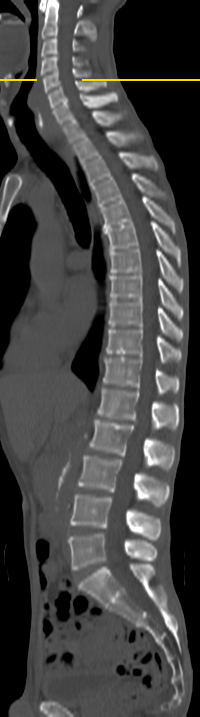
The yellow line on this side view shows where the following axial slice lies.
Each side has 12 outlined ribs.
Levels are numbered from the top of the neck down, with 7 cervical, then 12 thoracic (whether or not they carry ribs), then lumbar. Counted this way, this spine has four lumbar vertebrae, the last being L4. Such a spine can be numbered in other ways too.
Level: C5.
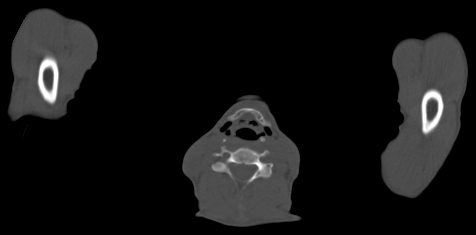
Axial CT, bone window.
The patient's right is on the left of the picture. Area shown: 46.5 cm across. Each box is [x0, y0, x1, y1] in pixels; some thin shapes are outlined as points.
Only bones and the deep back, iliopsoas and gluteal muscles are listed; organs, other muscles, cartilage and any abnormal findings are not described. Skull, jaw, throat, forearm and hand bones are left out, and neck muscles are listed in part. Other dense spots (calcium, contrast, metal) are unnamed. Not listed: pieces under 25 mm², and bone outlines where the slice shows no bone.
Labeled structures:
C5 vertebra: outline 221,147 230,151 247,148 256,153 267,150 266,155 258,160 262,164 272,164 269,177 256,177 247,183 258,165 227,161 229,152 213,155 220,153 and [211, 162, 230, 175]
Left humerus: [421, 87, 443, 134]
Right humerus: [37, 52, 58, 103]